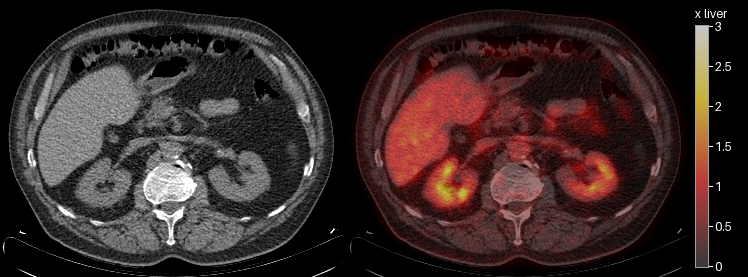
[18F]FDG PET/CT, axial view; CT on the left, PET fused with CT on the right.
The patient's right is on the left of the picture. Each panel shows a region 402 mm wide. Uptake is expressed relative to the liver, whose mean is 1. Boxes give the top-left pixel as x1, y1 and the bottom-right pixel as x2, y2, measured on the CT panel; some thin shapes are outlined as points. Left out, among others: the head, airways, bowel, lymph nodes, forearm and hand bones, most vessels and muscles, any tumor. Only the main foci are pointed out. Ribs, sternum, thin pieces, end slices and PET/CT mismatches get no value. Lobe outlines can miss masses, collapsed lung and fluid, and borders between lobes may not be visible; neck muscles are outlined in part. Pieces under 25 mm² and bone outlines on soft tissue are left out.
Abdomen.
| Structure | Location | Uptake |
|---|---|---|
| left kidney | x1=208 y1=150 x2=269 y2=201 | about 1.1 x liver |
| right kidney | x1=77 y1=158 x2=131 y2=206 | about 1.5 x liver |
| liver | x1=37 y1=66 x2=138 y2=185 | mean uptake on this slice 1.0 times the whole liver's mean |
| pancreas | x1=146 y1=95 x2=172 y2=125 | about 0.5 x liver |
| stomach with its contents | x1=137 y1=57 x2=193 y2=94 | about 0.3 x liver |
| aorta | x1=162 y1=140 x2=182 y2=158 | about 0.8 x liver |
| IVC | x1=129 y1=138 x2=149 y2=147 | - |
| portal or splenic vein | x1=161 y1=106 x2=173 y2=116 | - |
| left paraspinal muscles | x1=177 y1=218 x2=238 y2=250 | about 0.2 x liver |
| right paraspinal muscles | x1=102 y1=222 x2=165 y2=250 | about 0.3 x liver |
| left psoas muscle | x1=196 y1=181 x2=205 y2=205 | - |
| right psoas muscle | x1=134 y1=187 x2=145 y2=208 | - |
| vertebra | x1=143 y1=168 x2=194 y2=203 and outline 155,210 168,216 181,211 181,216 172,226 172,244 167,242 169,237 168,224 164,219 157,216 | about 0.5 x liver |
| right ribs | x1=28 y1=150 x2=34 y2=166 and x1=58 y1=206 x2=73 y2=217 and x1=91 y1=221 x2=101 y2=225 | - |
| left ribs | x1=304 y1=158 x2=313 y2=175 and x1=269 y1=206 x2=284 y2=216 and x1=241 y1=217 x2=250 y2=221 | - |
Increased uptake in or close to the right kidney lies at x1=91 y1=186 x2=101 y2=195, x1=98 y1=168 x2=102 y2=174 and x1=112 y1=190 x2=117 y2=197; highest among them: up to 2.3 x liver.